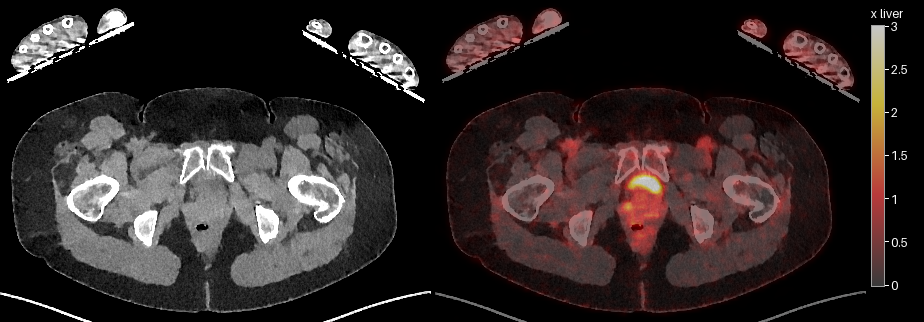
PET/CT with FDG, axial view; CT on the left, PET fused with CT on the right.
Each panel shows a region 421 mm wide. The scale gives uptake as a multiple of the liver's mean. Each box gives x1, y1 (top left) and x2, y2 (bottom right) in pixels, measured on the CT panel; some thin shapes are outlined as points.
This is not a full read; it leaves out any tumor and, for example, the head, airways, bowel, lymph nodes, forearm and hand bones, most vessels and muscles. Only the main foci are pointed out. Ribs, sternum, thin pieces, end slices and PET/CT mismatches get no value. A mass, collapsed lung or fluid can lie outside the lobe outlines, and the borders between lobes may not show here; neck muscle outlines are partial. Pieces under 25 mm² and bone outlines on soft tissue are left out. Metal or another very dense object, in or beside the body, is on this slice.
Pelvic level.
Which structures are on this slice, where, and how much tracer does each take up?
[{"structure": "bladder", "location": "x1=194 y1=175 x2=221 y2=189"}, {"structure": "left gluteus maximus", "location": "x1=235 y1=216 x2=351 y2=286", "uptake": "about 0.2 x liver"}, {"structure": "right gluteus maximus", "location": "x1=59 y1=217 x2=177 y2=283", "uptake": "about 0.2 x liver"}, {"structure": "left iliopsoas muscle", "location": "x1=283 y1=148 x2=308 y2=170", "uptake": "about 0.2 x liver"}, {"structure": "right iliopsoas muscle", "location": "x1=103 y1=153 x2=125 y2=175", "uptake": "about 0.2 x liver"}, {"structure": "left pubis", "location": "x1=207 y1=145 x2=234 y2=181", "uptake": "about 0.6 x liver"}, {"structure": "left ischium", "location": "x1=255 y1=205 x2=279 y2=243", "uptake": "about 0.3 x liver"}, {"structure": "right ischium", "location": "x1=133 y1=210 x2=157 y2=246", "uptake": "about 0.3 x liver"}, {"structure": "right body of the pubic bone", "location": "x1=180 y1=147 x2=203 y2=184", "uptake": "about 0.6 x liver"}, {"structure": "left femur", "location": "x1=288 y1=175 x2=344 y2=221", "uptake": "about 0.3 x liver"}, {"structure": "right femur", "location": "x1=67 y1=175 x2=120 y2=220", "uptake": "about 0.2 x liver"}]